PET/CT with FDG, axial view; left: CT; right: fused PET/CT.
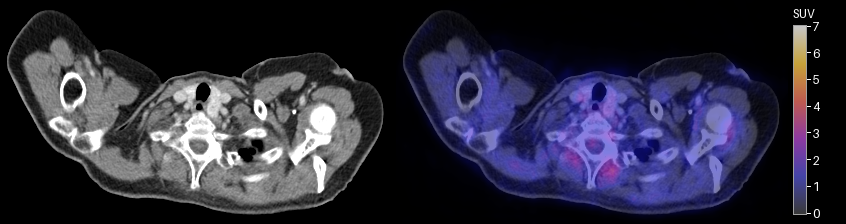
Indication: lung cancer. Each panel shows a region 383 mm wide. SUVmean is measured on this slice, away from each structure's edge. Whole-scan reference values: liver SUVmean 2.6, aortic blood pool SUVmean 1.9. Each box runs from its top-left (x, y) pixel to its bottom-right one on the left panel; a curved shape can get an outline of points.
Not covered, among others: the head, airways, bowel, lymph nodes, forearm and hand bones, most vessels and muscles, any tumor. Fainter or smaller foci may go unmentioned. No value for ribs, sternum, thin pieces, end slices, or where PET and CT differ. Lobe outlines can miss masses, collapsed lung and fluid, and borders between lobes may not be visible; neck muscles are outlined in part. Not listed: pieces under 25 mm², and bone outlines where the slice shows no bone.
Level of the thoracic inlet.
On this slice:
Left upper lobe: (242, 149) to (254, 159)
Left thyroid lobe: (207, 86) to (220, 117)
Right thyroid lobe: (182, 85) to (196, 103)
Left deep back muscles: (202, 164) to (229, 189); SUVmean 2.2
Right deep back muscles: (164, 155) to (188, 180); SUVmean 1.7
Left clavicle: (254, 100) to (266, 121)
Right clavicle: (69, 129) to (104, 149)
Left humerus: (308, 104) to (336, 134); SUVmean 1.1
Right humerus: (60, 72) to (85, 111); SUVmean 0.5
Left scapula: outline (308, 128) (331, 135) (317, 152) (325, 164) (320, 191) (312, 158) (304, 156) (296, 167) (287, 152) (288, 146) (298, 145) (306, 138); SUVmean 1.0
Right scapula: (49, 116) to (72, 135); SUVmean 0.9
Vertebrae (parts of three levels): (185, 113) to (214, 129) and outline (189, 132) (195, 135) (211, 133) (220, 146) (220, 154) (201, 169) (195, 188) (192, 188) (193, 172) (189, 160) (177, 148) (162, 142) (167, 136) (180, 138) and (218, 155) to (231, 168); SUVmean 1.6
Right rib: (150, 132) to (165, 140)
Left ribs: (244, 129) to (264, 137) and (259, 149) to (281, 162) and (228, 152) to (241, 163) and (245, 175) to (263, 180)